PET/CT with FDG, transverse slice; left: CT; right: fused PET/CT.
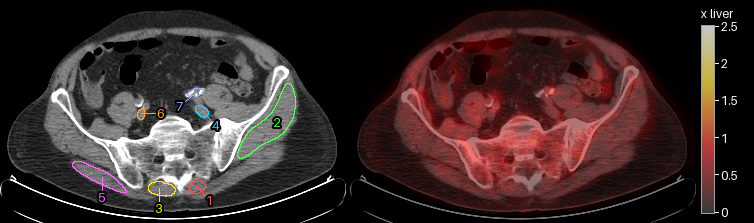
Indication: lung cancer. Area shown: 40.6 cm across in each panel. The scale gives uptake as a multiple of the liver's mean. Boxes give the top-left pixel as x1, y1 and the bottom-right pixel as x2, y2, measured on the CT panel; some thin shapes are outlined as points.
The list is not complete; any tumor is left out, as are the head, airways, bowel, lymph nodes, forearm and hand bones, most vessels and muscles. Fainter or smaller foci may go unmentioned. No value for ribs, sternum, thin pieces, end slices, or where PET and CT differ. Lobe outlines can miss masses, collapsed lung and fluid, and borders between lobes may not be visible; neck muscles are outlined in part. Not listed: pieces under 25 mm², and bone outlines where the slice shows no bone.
Pelvic level.
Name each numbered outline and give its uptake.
1: left deep back muscles
2: left gluteus medius, mean uptake 0.4 times the liver's
3: right deep back muscles, mean uptake 0.5 times the liver's
4: left iliac vein
5: right gluteus maximus, mean uptake 0.5 times the liver's
6: right iliac vein
7: left iliac artery
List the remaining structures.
Right iliac artery: x1=135 y1=96 x2=143 y2=106
Left gluteus maximus: outline 273,146 279,146 281,153 272,164 227,187 216,188 215,183 219,178; mean uptake 0.3 times the liver's
Right gluteus medius: outline 50,105 60,110 80,137 107,155 111,167 66,152 53,142 45,126 45,115; mean uptake 0.4 times the liver's
Left iliopsoas: x1=202 y1=77 x2=270 y2=119; mean uptake 0.5 times the liver's
Right iliopsoas: x1=90 y1=94 x2=135 y2=137; mean uptake 0.7 times the liver's
Left ilium: outline 279,66 287,69 286,77 279,84 264,112 242,133 229,164 220,170 214,159 214,151 223,119 239,123 257,114 271,95 274,71; mean uptake 0.7 times the liver's
Right ilium: outline 58,89 67,93 72,113 85,130 101,139 120,139 124,155 139,172 139,188 131,187 119,177 106,148 80,130 52,100 52,93; mean uptake 0.7 times the liver's
Sacrum: x1=121 y1=120 x2=222 y2=191; mean uptake 0.7 times the liver's
Vertebra: x1=158 y1=117 x2=189 y2=125